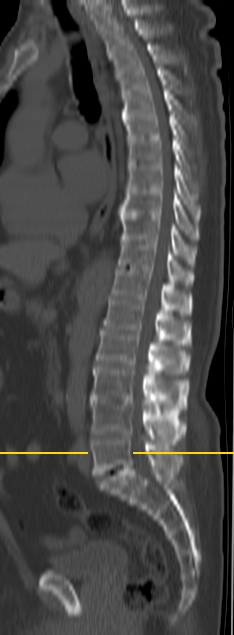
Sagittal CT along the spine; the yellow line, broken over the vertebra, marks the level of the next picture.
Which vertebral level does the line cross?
Level: L5.
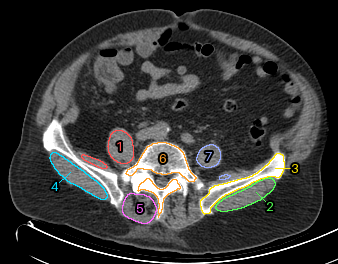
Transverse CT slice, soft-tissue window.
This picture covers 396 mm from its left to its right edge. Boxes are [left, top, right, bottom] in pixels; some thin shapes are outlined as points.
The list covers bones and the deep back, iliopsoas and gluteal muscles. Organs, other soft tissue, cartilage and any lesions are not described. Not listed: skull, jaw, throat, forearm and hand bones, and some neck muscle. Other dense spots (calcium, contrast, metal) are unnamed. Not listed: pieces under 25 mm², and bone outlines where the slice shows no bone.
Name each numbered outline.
1: right psoas and iliacus
2: left gluteus medius
3: left ilium
4: right gluteus medius
5: right deep back muscles
6: L5 vertebra
7: left iliopsoas
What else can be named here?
Right ilium: outline 54,120 60,125 65,143 80,160 115,175 117,187 122,193 116,206 98,179 63,153 45,147 44,133
Sacrum: [122, 173, 128, 181]
Left deep back muscles: [167, 198, 198, 227]